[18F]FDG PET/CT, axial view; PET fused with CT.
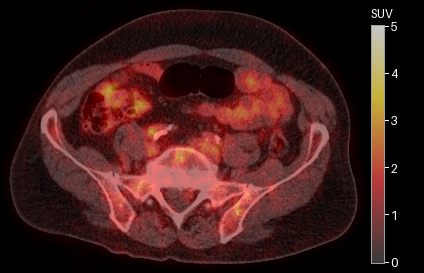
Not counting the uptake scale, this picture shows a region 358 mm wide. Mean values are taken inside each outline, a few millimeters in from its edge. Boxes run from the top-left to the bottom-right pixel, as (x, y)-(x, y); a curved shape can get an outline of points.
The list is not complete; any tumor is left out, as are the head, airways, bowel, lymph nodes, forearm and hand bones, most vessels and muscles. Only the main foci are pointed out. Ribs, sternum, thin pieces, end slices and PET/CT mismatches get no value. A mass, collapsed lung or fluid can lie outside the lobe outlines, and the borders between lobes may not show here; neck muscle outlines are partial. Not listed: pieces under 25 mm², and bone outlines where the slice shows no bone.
The slice passes through the pelvis.
Anatomy and uptake:
Left iliac artery: (203, 131)-(221, 143)
Right iliac artery: (148, 125)-(170, 139)
Left iliac vein: (188, 137)-(219, 158); SUVmean 2.1
Right iliac vein: (145, 142)-(159, 155)
Left deep back muscles: (183, 214)-(215, 246); SUVmean 0.7
Right deep back muscles: (134, 207)-(171, 244); SUVmean 0.9
Left gluteus maximus: (245, 227)-(273, 240)
Right gluteus maximus: (82, 210)-(108, 227)
Left gluteus medius: outline (323, 151) (327, 153) (324, 173) (307, 201) (267, 223) (249, 223) (249, 214) (263, 199) (301, 176); SUVmean 0.7
Right gluteus medius: outline (43, 140) (98, 185) (107, 201) (104, 209) (75, 195) (49, 173) (43, 161); SUVmean 0.6
Left psoas: (222, 134)-(258, 170); SUVmean 0.9
Left iliacus: outline (305, 134) (307, 150) (295, 169) (264, 183) (252, 183) (243, 176) (258, 170) (268, 160) (278, 160) (283, 164) (292, 160) (299, 152); SUVmean 0.8
Right psoas: (115, 125)-(147, 158); SUVmean 0.9
Right iliacus: (66, 144)-(116, 169); SUVmean 0.7
Left ilium: outline (316, 120) (327, 130) (327, 139) (318, 156) (295, 176) (260, 196) (245, 213) (241, 230) (222, 243) (219, 227) (225, 211) (240, 200) (249, 184) (267, 187) (293, 173) (305, 159) (311, 124); SUVmean 1.5
Right ilium: outline (51, 108) (56, 111) (56, 129) (67, 149) (94, 170) (114, 174) (114, 183) (135, 213) (127, 232) (109, 216) (111, 207) (99, 182) (57, 149) (43, 132) (42, 117); SUVmean 1.4
Sacrum: outline (151, 168) (171, 173) (211, 173) (223, 182) (244, 184) (245, 189) (239, 195) (229, 196) (219, 206) (212, 206) (205, 198) (189, 210) (177, 226) (155, 196) (149, 195) (142, 201) (115, 183) (115, 174) (141, 176); SUVmean 1.6
Vertebra: (149, 148)-(216, 173); SUVmean 1.8